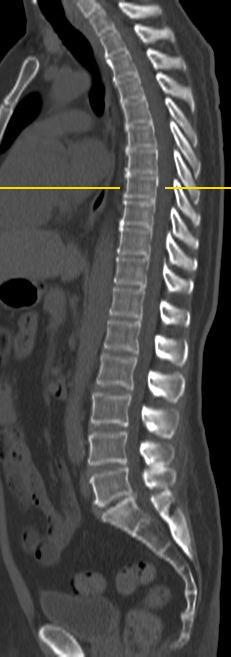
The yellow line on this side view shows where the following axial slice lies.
The line crosses the T8 vertebral body.
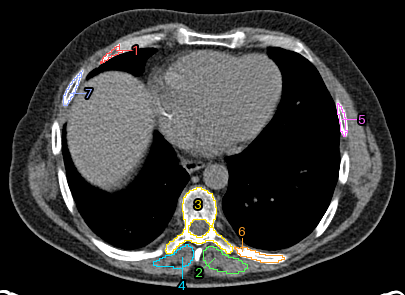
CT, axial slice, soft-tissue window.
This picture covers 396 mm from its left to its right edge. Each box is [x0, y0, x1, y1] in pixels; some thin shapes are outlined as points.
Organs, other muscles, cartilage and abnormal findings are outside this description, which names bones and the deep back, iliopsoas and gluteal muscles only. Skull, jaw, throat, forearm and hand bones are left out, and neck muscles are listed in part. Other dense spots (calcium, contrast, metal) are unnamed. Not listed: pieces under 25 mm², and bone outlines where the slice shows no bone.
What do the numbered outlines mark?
1: right rib 4
2: left paraspinal muscles
3: T8
4: right paraspinal muscles
5: left rib 5
6: left rib 8
7: right rib 5
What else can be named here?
Part of T7: [196, 247, 201, 259]
Left rib 4: [296, 43, 307, 52]
Left rib 6: [339, 155, 347, 183]
Left rib 7: [316, 201, 336, 236]
Right rib 6: [52, 123, 59, 154]
Right rib 7: [59, 170, 73, 211]
Right rib 8: outline 96,241 122,252 153,251 160,247 162,250 158,256 135,260 119,259 106,254
Sternum: [185, 32, 233, 46]